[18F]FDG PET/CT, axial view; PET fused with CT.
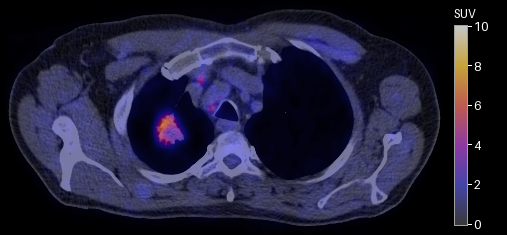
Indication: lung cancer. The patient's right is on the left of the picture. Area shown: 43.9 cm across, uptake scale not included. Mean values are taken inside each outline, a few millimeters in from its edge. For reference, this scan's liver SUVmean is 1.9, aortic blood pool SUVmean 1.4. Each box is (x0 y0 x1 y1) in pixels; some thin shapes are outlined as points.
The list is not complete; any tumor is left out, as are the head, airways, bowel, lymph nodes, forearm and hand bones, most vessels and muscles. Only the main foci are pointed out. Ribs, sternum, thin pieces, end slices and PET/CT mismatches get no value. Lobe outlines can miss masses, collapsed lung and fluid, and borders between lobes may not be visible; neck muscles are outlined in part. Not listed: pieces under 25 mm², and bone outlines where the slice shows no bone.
The slice passes through the chest.
Left upper lobe (245 49 351 178): SUVmean 0.3, well below the liver. Right upper lobe (128 79 212 173): SUVmean 0.5, well below the liver. The left deep back muscles are at (236 176 269 199), SUVmean 0.8. Right deep back muscles, (190 174 224 198), SUVmean 0.9. Left scapula, outline 396,133 400,133 401,139 388,149 385,163 376,177 377,187 386,196 383,200 374,203 371,187 356,185 335,191 320,206 321,200 336,186 351,180 365,181 382,161 384,136, SUVmean 1.2. The right scapula is at outline 60,116 67,116 75,125 83,152 114,173 121,185 98,166 78,161 71,170 70,188 61,186 59,154 64,143 52,129 53,122, SUVmean 1.1. The sternum is at (198 37 257 63). Vertebrae (parts of two levels) (198 142 263 178) and (227 188 232 199): SUVmean 1.5. Right ribs at (162 52 187 79) and (115 91 132 133) and outline 210,145 212,156 195,174 184,176 177,181 155,181 141,171 158,172 165,176 180,174 195,164. Left ribs at (290 40 320 56) and (271 50 280 62) and outline 349,145 352,145 351,151 337,170 326,178 305,182 323,176 325,171 and (250 147 257 159).
Focal uptake in the right lung field, in or next to the right upper lobe, at (155 112 182 145): peak SUV 6.7 in this picture. Focal uptake in the chest, right of the midline, at (196 73 204 85): peak SUV 4.1 in this picture. There is a focus of increased uptake in the chest, right of the midline (peak SUV 4.0 in this picture), at (207 102 215 112).